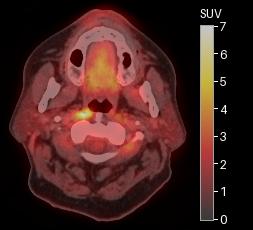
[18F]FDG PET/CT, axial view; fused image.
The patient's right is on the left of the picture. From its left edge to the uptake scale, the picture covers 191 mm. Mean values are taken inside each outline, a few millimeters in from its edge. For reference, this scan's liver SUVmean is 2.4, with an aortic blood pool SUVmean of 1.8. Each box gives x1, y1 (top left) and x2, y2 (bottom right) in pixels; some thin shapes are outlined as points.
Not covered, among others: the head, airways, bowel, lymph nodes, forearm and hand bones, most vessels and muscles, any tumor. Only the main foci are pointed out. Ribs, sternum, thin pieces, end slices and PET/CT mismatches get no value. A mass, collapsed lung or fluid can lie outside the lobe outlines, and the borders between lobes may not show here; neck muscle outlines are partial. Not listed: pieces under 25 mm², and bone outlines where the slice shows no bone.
Level of the upper cervical spine.
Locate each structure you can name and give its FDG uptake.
Anatomy and uptake:
Cervical vertebrae (parts of two levels): x1=96 y1=114 x2=100 y2=119 and x1=72 y1=121 x2=88 y2=142 and x1=107 y1=121 x2=125 y2=143 and x1=89 y1=123 x2=108 y2=136 and x1=133 y1=132 x2=143 y2=140 and x1=81 y1=152 x2=114 y2=163
A focus of increased uptake lies at the level of the upper neck, right of the midline, next to the spine, at x1=74 y1=108 x2=93 y2=120; peak above SUV 7, the top of the scale. A focus of increased uptake lies at the level of the upper neck, over 4 cm in front of the spine, near the midline, at x1=86 y1=50 x2=117 y2=89; peak SUV 4.2 in this picture.